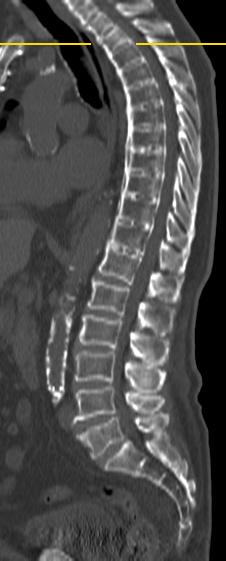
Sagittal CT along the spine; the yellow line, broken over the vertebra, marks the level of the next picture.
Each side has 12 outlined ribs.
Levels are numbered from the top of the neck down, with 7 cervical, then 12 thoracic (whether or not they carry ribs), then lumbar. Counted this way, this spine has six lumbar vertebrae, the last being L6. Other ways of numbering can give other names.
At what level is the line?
The line runs through the body of T3.
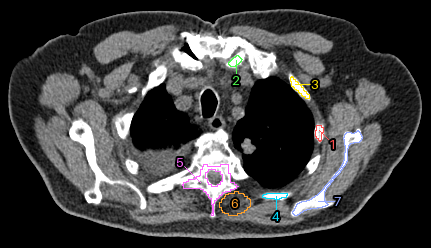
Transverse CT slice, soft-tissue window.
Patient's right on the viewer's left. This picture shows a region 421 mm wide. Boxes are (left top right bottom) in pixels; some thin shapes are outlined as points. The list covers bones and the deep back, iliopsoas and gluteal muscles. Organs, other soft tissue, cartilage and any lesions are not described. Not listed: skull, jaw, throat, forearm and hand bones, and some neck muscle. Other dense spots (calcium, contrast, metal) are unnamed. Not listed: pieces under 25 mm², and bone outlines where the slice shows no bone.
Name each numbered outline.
1: left rib 3
2: left clavicle
3: left rib 2
4: left rib 5
5: T4
6: left paraspinal muscles
7: left scapula
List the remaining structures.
T3: (196 133 233 163)
Left rib 1: (251 50 275 76)
Left rib 4: (233 164 245 178) and (307 156 318 172)
Right rib 1: (142 68 166 95)
Right rib 2: (116 114 132 138)
Right rib 3: (127 161 136 173)
Right rib 4: (146 172 183 192)
Sternum: (183 34 244 60)
Right clavicle: (173 50 201 69)
Right scapula: outline 79,120 91,130 96,164 101,172 108,179 124,180 134,185 144,197 144,209 140,208 139,195 120,183 102,184 101,200 97,203 87,200 85,194 94,187 95,175 85,147 69,135 70,128
Right paraspinal muscles: (173 190 207 213)